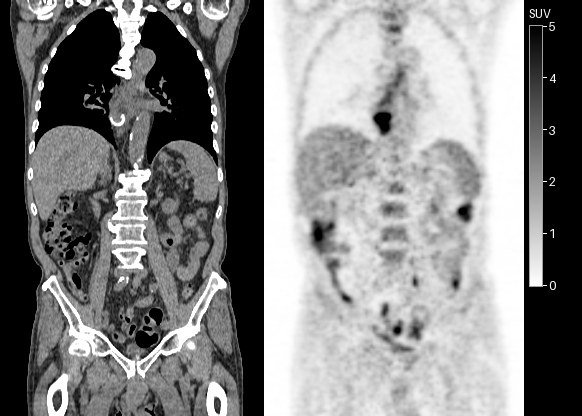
PET/CT with FDG, coronal slice; CT on the left, PET in inverted gray scale on the right.
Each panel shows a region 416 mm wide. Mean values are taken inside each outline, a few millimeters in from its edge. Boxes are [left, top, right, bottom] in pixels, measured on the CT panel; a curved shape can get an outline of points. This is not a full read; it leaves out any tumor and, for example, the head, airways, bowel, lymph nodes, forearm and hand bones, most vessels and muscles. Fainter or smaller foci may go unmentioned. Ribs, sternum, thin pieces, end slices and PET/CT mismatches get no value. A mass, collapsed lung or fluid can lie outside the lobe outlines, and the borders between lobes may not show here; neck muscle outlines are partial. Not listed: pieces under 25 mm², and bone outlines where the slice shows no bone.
The plane lies in the middle of the trunk.
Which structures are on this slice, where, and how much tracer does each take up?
Left adrenal gland: [157, 167, 164, 173]. Right adrenal gland: [99, 182, 102, 185]. The urinary bladder is at [125, 343, 144, 353], peak SUV 3.4 in this picture. Left kidney, [162, 199, 177, 213], SUVmean 2.3. Liver [32, 126, 108, 220]: SUVmean 1.9. Left lower lobe [146, 73, 216, 162] and [156, 88, 158, 91]: SUVmean 0.3. Right lower lobe, [35, 67, 119, 145] and [101, 92, 109, 110], SUVmean 0.4. Left upper lobe, [140, 13, 203, 74], SUVmean 0.3. Right upper lobe [48, 9, 119, 74]: SUVmean 0.5. Pancreas: [184, 184, 187, 188]. Spleen [167, 141, 217, 201]: SUVmean 2.2. Stomach at [159, 152, 167, 162]. Aorta, [128, 112, 149, 164] and [137, 49, 155, 74], SUVmean 1.4. The left common iliac artery is at [132, 274, 140, 286] and [142, 270, 146, 276]. The left iliac artery is at [153, 285, 156, 288]. The right iliac artery is at [114, 274, 129, 289] and [103, 311, 107, 318], SUVmean 1.1. The left external iliac vein is at [162, 319, 167, 329]. Right iliac vein at [103, 319, 107, 329]. Right common iliac vein at [115, 272, 122, 276]. The inferior vena cava is at [98, 161, 110, 183]. Left gluteus medius [215, 309, 227, 333]: SUVmean 0.9. Right gluteus medius [39, 305, 51, 342]: SUVmean 1.0. Left gluteus minimus [205, 294, 219, 338]: SUVmean 1.0. The right gluteus minimus is at [50, 296, 63, 334], SUVmean 1.1. Left iliopsoas, outline 149,223 153,225 159,250 166,264 166,269 171,275 177,303 179,305 185,304 191,300 205,283 204,289 192,307 185,323 178,327 172,327 169,323 164,298 148,256 149,242 146,235 146,227 and [184, 349, 209, 379], SUVmean 1.0. The right iliopsoas is at outline 103,221 110,236 110,254 105,274 99,325 97,329 90,329 85,325 78,311 68,301 65,292 70,294 74,300 77,300 79,304 87,305 90,303 90,287 96,280 95,270 100,256 101,225 and [68, 362, 79, 383], SUVmean 1.0. Left ilium, acetabulum and pubic bone outline 212,272 215,272 223,279 225,286 213,292 199,319 199,329 193,333 187,333 183,337 180,348 176,351 166,355 159,353 146,369 142,378 137,372 137,360 147,356 169,332 183,328 188,323: SUVmean 1.2. Right ilium, acetabulum and pubic bone outline 50,275 54,275 58,288 72,305 72,308 77,311 81,323 90,330 100,332 120,354 128,360 133,360 134,374 128,378 125,369 112,355 109,353 107,355 95,355 92,353 92,347 89,342 87,344 85,340 69,333 69,320 65,316 57,298 50,289 43,289 43,283: SUVmean 1.1. Left clavicle [167, 0, 178, 8]: SUVmean 0.6. Right clavicle at [78, 0, 89, 5]. Left femur, [206, 380, 226, 415] and [185, 337, 194, 349], SUVmean 0.6. Right femur [47, 373, 67, 415] and [68, 337, 89, 357]: SUVmean 0.7. Left humerus [200, 0, 228, 20]: SUVmean 0.4. The right humerus is at [27, 0, 55, 14], SUVmean 0.7. Left scapula at [183, 2, 191, 12]. Right scapula: [37, 11, 51, 20] and [65, 0, 72, 6]. Vertebrae (parts of 12 levels), [111, 0, 122, 3] and [132, 0, 141, 3] and [115, 4, 141, 21] and [120, 24, 139, 38] and [121, 37, 138, 51] and [120, 51, 131, 61] and [113, 62, 130, 74] and [113, 69, 130, 78] and [134, 169, 147, 173] and [115, 171, 149, 196] and [112, 201, 146, 218] and [108, 223, 146, 243] and [112, 247, 144, 267], SUVmean 2.4. The right ribs are at [96, 0, 101, 5] and [106, 6, 112, 10] and [114, 19, 117, 25] and [67, 26, 75, 35] and [51, 49, 55, 57] and [43, 66, 46, 74] and [39, 82, 42, 91] and [35, 101, 40, 111] and [32, 120, 37, 130] and [29, 141, 33, 153] and [27, 169, 31, 179] and [31, 202, 36, 214]. Left ribs at [146, 6, 155, 10] and [140, 17, 143, 23] and [177, 26, 185, 36] and [197, 52, 201, 61] and [204, 69, 208, 80] and [208, 88, 211, 96] and [211, 105, 215, 115] and [211, 122, 216, 132] and [212, 141, 217, 153] and [217, 169, 221, 181] and [216, 206, 220, 216].
An area of increased uptake lies in the chest, near the midline, next to the right lower lobe, covering [109, 69, 139, 134]; peak above SUV 5, the top of the scale.
There is increased uptake outside the named organs at [49, 221, 68, 243], [194, 206, 204, 218], [79, 296, 84, 301] and [120, 309, 122, 312] (brightest of these: peak above SUV 5, the top of the scale). Uptake is also increased at [129, 326, 136, 333] and [150, 328, 152, 333] (brightest of these: peak above SUV 5, the top of the scale).